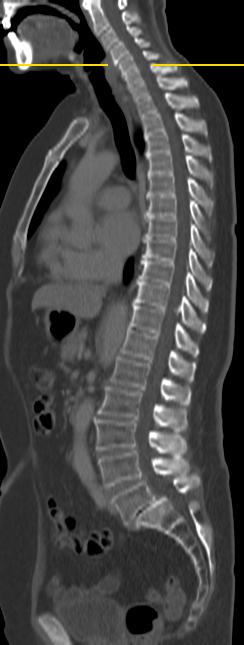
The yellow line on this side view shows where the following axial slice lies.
The line crosses the C5 vertebral body.
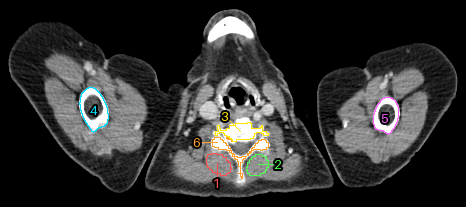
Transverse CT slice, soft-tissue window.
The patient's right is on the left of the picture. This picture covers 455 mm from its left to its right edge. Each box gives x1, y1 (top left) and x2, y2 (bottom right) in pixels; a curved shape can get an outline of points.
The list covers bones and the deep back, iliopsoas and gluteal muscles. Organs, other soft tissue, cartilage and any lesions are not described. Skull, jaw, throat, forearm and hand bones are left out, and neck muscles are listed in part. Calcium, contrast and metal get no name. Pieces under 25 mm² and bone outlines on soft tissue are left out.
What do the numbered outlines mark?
1: right paraspinal muscles (part)
2: left paraspinal muscles (part)
3: C5
4: right humerus
5: left humerus
6: C6